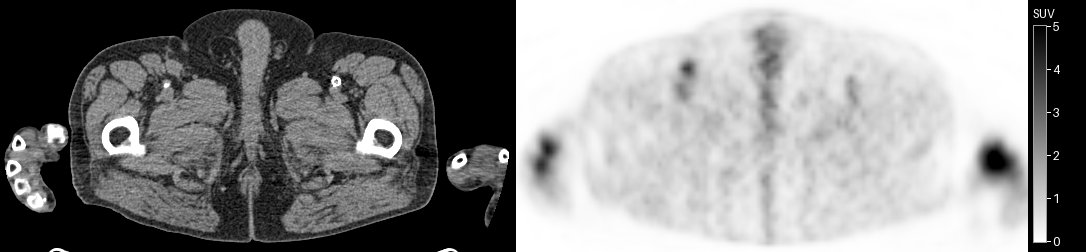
FDG PET/CT, axial slice; CT on the left, PET in inverted gray scale on the right.
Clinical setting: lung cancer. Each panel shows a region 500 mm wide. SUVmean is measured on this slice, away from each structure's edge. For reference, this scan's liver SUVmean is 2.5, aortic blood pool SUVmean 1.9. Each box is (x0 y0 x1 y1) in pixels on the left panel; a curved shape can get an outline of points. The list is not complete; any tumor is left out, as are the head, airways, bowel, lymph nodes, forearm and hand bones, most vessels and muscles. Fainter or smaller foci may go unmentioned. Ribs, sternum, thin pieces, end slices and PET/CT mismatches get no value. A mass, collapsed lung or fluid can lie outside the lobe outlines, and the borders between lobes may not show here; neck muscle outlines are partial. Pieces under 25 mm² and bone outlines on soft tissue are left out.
Upper thighs.
[{"structure": "left gluteus maximus", "location": "(288 170 410 229)", "uptake": "mean SUV 0.7"}, {"structure": "right gluteus maximus", "location": "(94 170 214 228)", "uptake": "mean SUV 0.8"}, {"structure": "left femur", "location": "(357 118 401 157)", "uptake": "mean SUV 0.7"}, {"structure": "right femur", "location": "(102 116 143 154)", "uptake": "mean SUV 0.6"}]
Focal uptake in or next to an elbow, forearm or hand, at (469 148 493 171): peak above the display maximum of SUV 5. Focal uptake in or next to an elbow, forearm or hand, at (29 145 34 153): SUV up to 4.5 here.